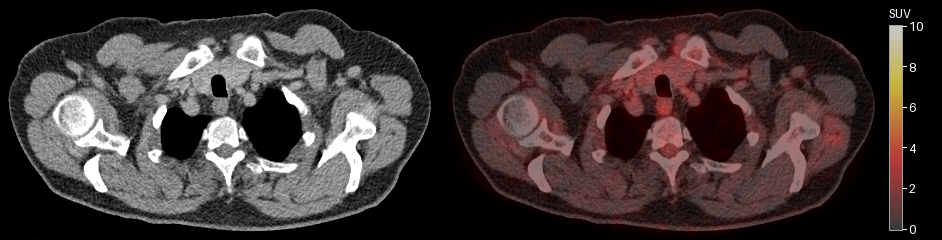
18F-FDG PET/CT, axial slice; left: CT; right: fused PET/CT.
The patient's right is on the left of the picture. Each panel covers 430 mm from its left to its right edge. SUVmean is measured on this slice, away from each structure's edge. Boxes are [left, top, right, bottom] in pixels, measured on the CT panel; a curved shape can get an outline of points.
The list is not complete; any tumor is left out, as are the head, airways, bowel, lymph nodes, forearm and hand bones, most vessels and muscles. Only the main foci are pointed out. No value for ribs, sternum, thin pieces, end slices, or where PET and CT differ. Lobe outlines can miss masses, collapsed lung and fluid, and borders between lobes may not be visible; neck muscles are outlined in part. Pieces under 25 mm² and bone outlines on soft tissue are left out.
Level of the thoracic inlet.
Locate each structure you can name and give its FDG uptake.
Structures:
Left upper lobe: [243, 92, 299, 159]; SUVmean about 0.6
Right upper lobe: [162, 109, 207, 157]; SUVmean about 0.6
Left thyroid lobe: [221, 59, 248, 87]; SUVmean about 1.8
Right thyroid lobe: [193, 62, 220, 93]; SUVmean about 1.9
Left deep back muscles: [234, 164, 262, 189]; SUVmean about 0.7
Right deep back muscles: [190, 161, 222, 189]; SUVmean about 0.7
Left clavicle: [237, 38, 266, 65]; SUVmean about 1.7
Right clavicle: [169, 46, 211, 80]; SUVmean about 1.4
Left humerus: [360, 105, 373, 118]
Right humerus: [54, 95, 96, 139]; SUVmean about 0.6
Left scapula: [322, 111, 375, 191]; SUVmean about 1.1
Right scapula: outline 97,118 107,133 120,135 128,141 124,155 109,149 100,155 98,171 105,191 98,190 83,172 85,164 96,155 96,149 78,145 73,140 87,133; SUVmean about 1.0
Vertebrae (parts of two levels): [208, 120, 238, 149] and outline 210,152 223,160 236,152 242,153 241,159 230,172 229,183 222,169 205,155 and [248, 163, 261, 172]; SUVmean about 1.7
Right ribs: [154, 107, 166, 128] and [150, 150, 161, 162]
Left ribs: [282, 89, 306, 114] and [239, 129, 245, 138] and [303, 132, 313, 145] and [259, 160, 295, 171]